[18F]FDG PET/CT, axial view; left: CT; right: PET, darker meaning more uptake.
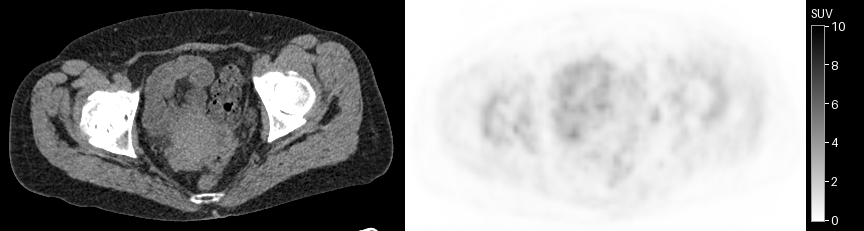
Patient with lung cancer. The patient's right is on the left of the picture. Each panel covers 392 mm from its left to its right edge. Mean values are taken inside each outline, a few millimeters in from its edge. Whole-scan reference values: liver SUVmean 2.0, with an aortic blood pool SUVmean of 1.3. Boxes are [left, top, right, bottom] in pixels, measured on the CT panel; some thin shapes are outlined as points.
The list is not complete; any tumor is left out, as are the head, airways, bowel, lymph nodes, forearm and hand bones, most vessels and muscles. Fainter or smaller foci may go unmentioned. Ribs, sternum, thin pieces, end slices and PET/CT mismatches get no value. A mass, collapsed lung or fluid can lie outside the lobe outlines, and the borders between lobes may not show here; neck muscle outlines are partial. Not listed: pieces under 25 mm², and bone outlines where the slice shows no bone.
Pelvis.
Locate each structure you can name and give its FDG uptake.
Urinary bladder, [144, 107, 193, 137] and [158, 70, 170, 92], peak SUV 4.1 in this picture. The left external iliac or femoral artery is at [261, 55, 269, 63]. The right external iliac or femoral artery is at [113, 73, 121, 81]. Left external iliac or femoral vein: [253, 59, 263, 74]. Right external iliac or femoral vein: [121, 78, 131, 89]. Left gluteus maximus outline 355,121 354,148 345,157 295,172 246,200 230,200 232,190 253,167 299,142: SUVmean 0.7. The right gluteus maximus is at outline 47,150 89,156 113,166 135,170 177,190 188,203 184,208 176,208 135,192 75,177 55,165 48,158, SUVmean 0.7. Left gluteus medius, [322, 66, 357, 129], SUVmean 1.0. Right gluteus medius, [30, 96, 71, 152], SUVmean 0.6. The left gluteus minimus is at [310, 61, 332, 123], SUVmean 1.1. The right gluteus minimus is at outline 62,106 66,107 67,114 87,139 89,146 79,143 64,128 59,118 59,110. The left iliopsoas is at [269, 44, 305, 71], SUVmean 1.0. Right iliopsoas [81, 69, 115, 91]: SUVmean 0.8. Left ilium and acetabulum [253, 72, 306, 141]: SUVmean 1.2. Right ilium and acetabulum [90, 90, 138, 157]: SUVmean 1.5. Coccyx or lowest sacrum: [192, 193, 221, 202]. Left femur [275, 75, 315, 115]: SUVmean 0.9. Right femur [81, 98, 120, 136]: SUVmean 1.5.